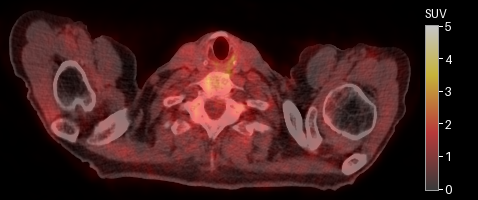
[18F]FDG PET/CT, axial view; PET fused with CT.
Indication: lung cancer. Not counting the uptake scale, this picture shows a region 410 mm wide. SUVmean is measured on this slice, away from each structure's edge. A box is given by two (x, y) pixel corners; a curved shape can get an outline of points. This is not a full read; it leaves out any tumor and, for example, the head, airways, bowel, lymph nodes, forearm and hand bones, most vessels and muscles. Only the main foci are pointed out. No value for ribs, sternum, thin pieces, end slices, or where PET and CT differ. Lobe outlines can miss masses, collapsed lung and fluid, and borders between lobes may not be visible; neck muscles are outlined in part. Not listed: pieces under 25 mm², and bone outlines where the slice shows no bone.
Lower neck and top of the chest.
[{"structure": "left thyroid lobe", "location": "(234, 56)-(243, 71)"}, {"structure": "right thyroid lobe", "location": "(195, 55)-(204, 69)"}, {"structure": "left deep back muscles", "location": "(218, 133)-(248, 161)", "uptake": "SUVmean 1.1"}, {"structure": "right deep back muscles", "location": "(178, 129)-(205, 158)", "uptake": "SUVmean 1.0"}, {"structure": "left clavicle", "location": "(283, 100)-(307, 147)", "uptake": "SUVmean 0.4"}, {"structure": "right clavicle", "location": "(88, 109)-(129, 143)", "uptake": "SUVmean 0.8"}, {"structure": "left humerus", "location": "(323, 83)-(376, 139)", "uptake": "SUVmean 0.4"}, {"structure": "right humerus", "location": "(53, 60)-(95, 114)", "uptake": "SUVmean 0.3"}, {"structure": "left scapula", "location": "(305, 109)-(342, 151) and (342, 153)-(366, 174)", "uptake": "SUVmean 0.7"}, {"structure": "right scapula", "location": "(52, 115)-(78, 142)", "uptake": "SUVmean 0.7"}, {"structure": "vertebrae (parts of three levels)", "location": "(195, 72)-(242, 94) and outline (201, 93) (209, 95) (203, 101) (203, 109) (209, 118) (217, 119) (223, 114) (227, 105) (227, 101) (221, 98) (223, 96) (240, 102) (246, 109) (236, 120) (224, 126) (216, 137) (210, 138) (199, 121) (193, 120) (185, 109) (178, 108) and (172, 119)-(189, 134) and (233, 121)-(251, 135)", "uptake": "SUVmean 2.1"}, {"structure": "right rib", "location": "(164, 96)-(184, 106)"}, {"structure": "left ribs", "location": "(246, 100)-(266, 109) and (248, 122)-(267, 131)"}]